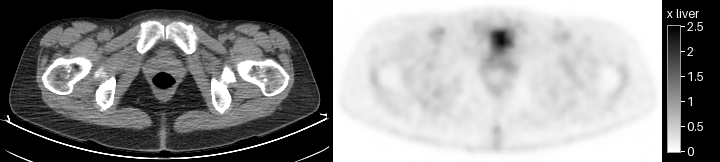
[18F]FDG PET/CT, axial slice; left: CT; right: PET, darker meaning more uptake.
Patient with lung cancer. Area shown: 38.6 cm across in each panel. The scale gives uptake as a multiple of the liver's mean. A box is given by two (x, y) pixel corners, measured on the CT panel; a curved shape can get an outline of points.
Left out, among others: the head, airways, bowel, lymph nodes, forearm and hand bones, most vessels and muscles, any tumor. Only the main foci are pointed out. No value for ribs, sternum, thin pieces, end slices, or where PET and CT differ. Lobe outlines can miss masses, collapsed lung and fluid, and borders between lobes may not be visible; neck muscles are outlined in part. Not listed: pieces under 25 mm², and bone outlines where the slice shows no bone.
Pelvis.
[{"structure": "bladder", "location": "(157, 46)-(171, 55)"}, {"structure": "left femoral artery", "location": "(228, 33)-(233, 38)"}, {"structure": "left femoral vein", "location": "(218, 35)-(226, 40)"}, {"structure": "left gluteus maximus", "location": "(177, 99)-(275, 133)", "uptake": "about 0.2 x liver"}, {"structure": "right gluteus maximus", "location": "(46, 95)-(148, 128)", "uptake": "about 0.3 x liver"}, {"structure": "left iliopsoas muscle", "location": "(234, 37)-(260, 56)", "uptake": "about 0.4 x liver"}, {"structure": "right iliopsoas muscle", "location": "(74, 38)-(95, 52)"}, {"structure": "left pubis", "location": "(166, 22)-(196, 53)"}, {"structure": "left ischium", "location": "(211, 76)-(230, 113)", "uptake": "about 0.4 x liver"}, {"structure": "right pubis", "location": "(137, 21)-(163, 53)", "uptake": "about 0.7 x liver"}, {"structure": "right ischium", "location": "(96, 78)-(115, 109)", "uptake": "about 0.5 x liver"}, {"structure": "left femur", "location": "(237, 59)-(288, 96)", "uptake": "about 0.2 x liver"}, {"structure": "right femur", "location": "(42, 56)-(91, 94)", "uptake": "about 0.3 x liver"}]
There is a focus of increased uptake over the left body of the pubic bone (up to 2.4 x liver), at (162, 32)-(172, 45).